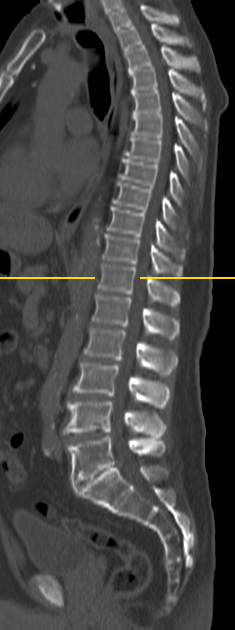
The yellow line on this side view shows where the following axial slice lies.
The line crosses the T12 vertebral body.
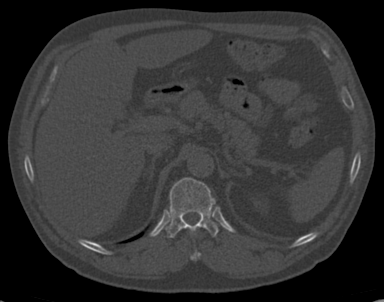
CT, axial slice, bone window.
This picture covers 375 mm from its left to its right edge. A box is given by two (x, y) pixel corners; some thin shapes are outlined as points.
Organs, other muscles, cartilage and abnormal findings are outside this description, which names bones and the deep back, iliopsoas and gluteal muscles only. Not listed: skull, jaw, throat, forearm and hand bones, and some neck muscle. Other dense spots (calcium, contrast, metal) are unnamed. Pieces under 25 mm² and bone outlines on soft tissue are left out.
T12 vertebra: (166, 177)-(217, 236). The left 9th rib is at (340, 87)-(353, 107). Left 10th rib: (351, 151)-(359, 182). Left 11th rib: (291, 231)-(318, 246). Left 12th rib: (212, 207)-(234, 232). Right 10th rib at (25, 154)-(33, 181). Right 11th rib at (78, 239)-(111, 253). The right 12th rib is at (149, 210)-(170, 235). Left deep back muscles at (200, 236)-(276, 273). Right deep back muscles: (112, 236)-(188, 272).